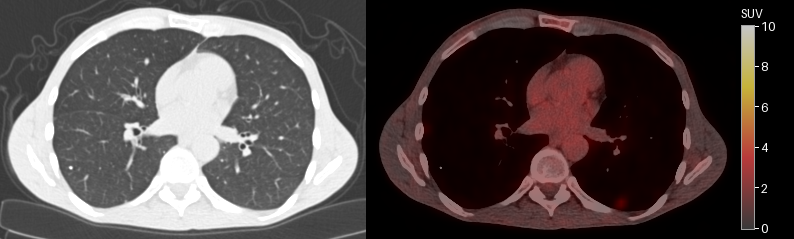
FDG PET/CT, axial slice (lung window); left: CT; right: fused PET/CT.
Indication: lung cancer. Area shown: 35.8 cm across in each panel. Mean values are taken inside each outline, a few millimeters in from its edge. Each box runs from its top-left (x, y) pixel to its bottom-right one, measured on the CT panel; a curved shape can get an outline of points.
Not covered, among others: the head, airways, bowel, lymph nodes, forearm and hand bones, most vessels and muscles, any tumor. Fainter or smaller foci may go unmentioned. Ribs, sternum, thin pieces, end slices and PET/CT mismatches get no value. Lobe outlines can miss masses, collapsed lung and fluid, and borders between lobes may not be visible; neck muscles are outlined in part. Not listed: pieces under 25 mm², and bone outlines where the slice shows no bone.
Chest.
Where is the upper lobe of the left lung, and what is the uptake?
At (198, 34) to (314, 127); mean SUV 0.3.
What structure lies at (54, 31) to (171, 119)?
Middle lobe of the right lung, mean SUV 0.4.
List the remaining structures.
Lower lobe of the right lung: (52, 113) to (176, 207); mean SUV 0.4
Lower lobe of the left lung: (201, 106) to (314, 210); mean SUV 0.6
Right atrium: (155, 66) to (176, 102); mean SUV 1.8
Upper lobe of the right lung: (125, 28) to (202, 64); mean SUV 0.3
Sternum: (168, 14) to (204, 31)
Right paraspinal muscles: (135, 202) to (176, 224); mean SUV 0.8
Left paraspinal muscles: (186, 203) to (230, 226); mean SUV 0.9
Vertebrae (parts of two levels): (161, 151) to (187, 182) and (194, 167) to (197, 178) and (185, 185) to (199, 196) and (160, 188) to (174, 196) and (160, 194) to (199, 213)
Left scapula: (314, 156) to (341, 183)
Right ribs: (71, 33) to (103, 59) and (49, 88) to (56, 104) and (46, 123) to (53, 139) and (51, 154) to (59, 178) and (132, 177) to (161, 205) and (71, 194) to (102, 216)
Aorta: (177, 77) to (210, 101) and (192, 136) to (217, 161); mean SUV 2.0
Left atrium: (161, 103) to (216, 135); mean SUV 2.1
Left ribs: (283, 46) to (302, 67) and (312, 91) to (317, 109) and (312, 130) to (319, 149) and (305, 163) to (314, 184) and outline (201, 177) (219, 197) (241, 211) (233, 212) (215, 206) (199, 188) and (261, 196) to (296, 218)
Right ventricular outflow tract where it becomes the main pulmonary artery: (197, 54) to (233, 87); mean SUV 1.8
Right scapula: (27, 146) to (54, 185)